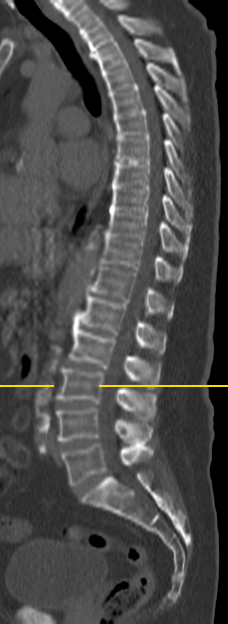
The yellow line on this side view shows where the following axial slice lies.
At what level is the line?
The line runs through the body of L3.
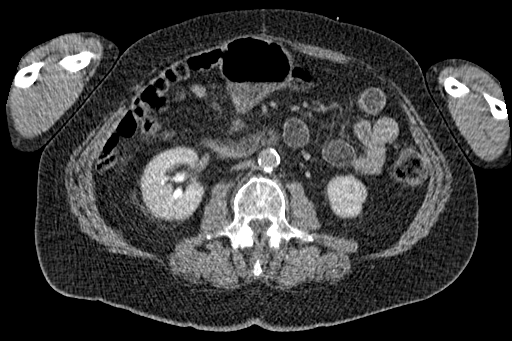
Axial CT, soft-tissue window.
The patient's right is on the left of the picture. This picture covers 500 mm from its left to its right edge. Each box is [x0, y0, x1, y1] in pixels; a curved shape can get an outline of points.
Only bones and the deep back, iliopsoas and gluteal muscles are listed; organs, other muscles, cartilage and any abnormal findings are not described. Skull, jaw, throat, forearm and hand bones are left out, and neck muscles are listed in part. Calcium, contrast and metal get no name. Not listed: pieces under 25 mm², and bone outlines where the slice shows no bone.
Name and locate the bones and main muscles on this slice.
Part of L2: [241, 235, 251, 245] and [254, 261, 260, 274] and [271, 237, 277, 245]. L3 vertebra: outline 251,178 273,181 282,194 283,217 288,225 313,239 299,236 275,239 266,233 274,221 263,216 251,217 245,223 251,234 244,234 236,247 227,234 208,237 231,225 235,219 235,197. Left deep back muscles at [268, 241, 344, 287]. Right deep back muscles: [175, 241, 251, 287]. The left psoas is at [288, 183, 317, 230]. Right psoas at [203, 184, 227, 228].